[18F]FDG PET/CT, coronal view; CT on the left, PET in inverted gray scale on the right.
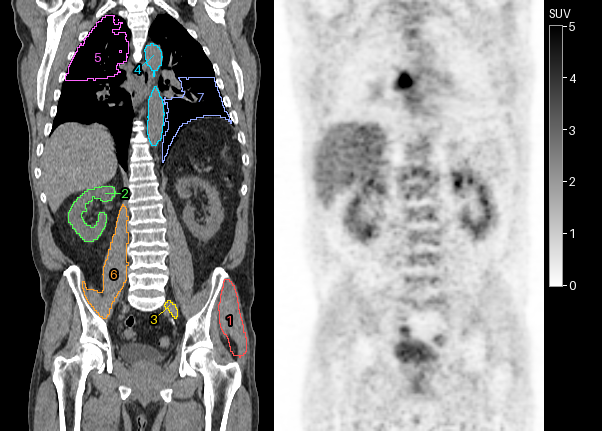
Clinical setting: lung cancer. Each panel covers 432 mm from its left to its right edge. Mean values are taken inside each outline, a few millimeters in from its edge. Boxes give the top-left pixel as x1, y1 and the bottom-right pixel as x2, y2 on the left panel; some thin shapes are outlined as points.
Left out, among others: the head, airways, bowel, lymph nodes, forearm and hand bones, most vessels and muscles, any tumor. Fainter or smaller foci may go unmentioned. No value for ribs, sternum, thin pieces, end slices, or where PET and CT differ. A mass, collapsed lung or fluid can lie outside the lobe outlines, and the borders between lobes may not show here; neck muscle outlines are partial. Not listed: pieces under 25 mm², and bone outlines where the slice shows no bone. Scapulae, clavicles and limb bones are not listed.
The plane lies in the back part of the trunk.
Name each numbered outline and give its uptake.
1: left gluteus medius, SUVmean 0.9
2: right kidney, SUVmean 2.6, similar to the liver
3: left iliac or femoral vein
4: aorta, SUVmean 1.4, below the liver
5: right upper lobe, SUVmean 0.6, well below the liver
6: right iliopsoas, SUVmean 0.9
7: left lower lobe, SUVmean 0.6, well below the liver
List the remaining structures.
Left kidney: x1=176 y1=176 x2=223 y2=241; SUVmean 2.7, similar to the liver
Liver: x1=41 y1=124 x2=116 y2=213; SUVmean 2.4 away from the focus
Right lower lobe: outline 88,79 93,81 103,79 102,81 95,81 93,84 95,90 95,95 92,97 93,101 100,103 103,99 104,101 106,99 110,105 117,105 118,109 123,106 125,101 126,110 132,112 130,132 125,135 128,137 126,166 120,164 117,156 117,144 120,141 115,140 114,133 117,129 110,128 104,121 77,119 76,121 54,123 52,126 63,81 87,81 and x1=108 y1=73 x2=123 y2=102; SUVmean 0.6, well below the liver
Left upper lobe: x1=149 y1=15 x2=214 y2=78; SUVmean 0.5, well below the liver
Portal and splenic vein: x1=204 y1=167 x2=210 y2=171
Pulmonary artery: x1=163 y1=71 x2=178 y2=83
Right gluteus medius: x1=42 y1=279 x2=70 y2=359; SUVmean 1.0
Left gluteus minimus: x1=209 y1=305 x2=226 y2=357; SUVmean 1.0
Right gluteus minimus: outline 72,300 75,300 81,311 79,338 73,346 65,349 59,355 59,350 68,340 72,325; SUVmean 0.9
Left iliopsoas: outline 166,201 170,202 182,239 187,247 191,268 190,295 194,296 206,281 209,281 211,285 206,301 201,305 198,312 189,318 185,316 176,290 171,284 171,264 169,263 171,242 167,237 169,219 164,213; SUVmean 0.8
Left hip bone: outline 215,268 222,268 227,276 222,281 209,313 208,336 212,348 209,351 196,351 191,355 188,353 186,361 188,365 190,364 193,367 194,374 193,376 189,374 180,376 179,367 183,339 185,338 185,326 188,320 196,315 206,303 211,293 and x1=159 y1=388 x2=170 y2=402; SUVmean 0.9
Right hip bone: outline 72,264 79,270 79,288 84,299 105,324 107,340 109,341 109,353 111,354 111,372 108,372 105,366 101,368 103,364 106,364 106,358 102,353 101,355 97,349 90,346 82,346 80,342 80,337 82,336 82,311 73,290 68,284 68,279 63,274 68,269 68,266 and x1=119 y1=386 x2=130 y2=398; SUVmean 1.0
Sacrum: x1=129 y1=294 x2=163 y2=310; SUVmean 1.8
Vertebrae (parts of 14 levels): x1=120 y1=0 x2=147 y2=10 and x1=127 y1=13 x2=148 y2=27 and x1=131 y1=28 x2=146 y2=40 and x1=133 y1=41 x2=142 y2=55 and x1=134 y1=56 x2=140 y2=61 and x1=135 y1=122 x2=140 y2=125 and x1=132 y1=127 x2=145 y2=141 and x1=130 y1=144 x2=151 y2=160 and x1=129 y1=163 x2=154 y2=181 and x1=129 y1=182 x2=161 y2=201 and x1=129 y1=204 x2=165 y2=224 and x1=129 y1=229 x2=167 y2=246 and x1=127 y1=251 x2=167 y2=269 and x1=129 y1=274 x2=167 y2=289; SUVmean 2.1
Right ribs: outline 108,0 110,2 114,2 115,5 110,6 105,12 103,12 100,16 96,18 96,13 101,7 105,6 108,3 and x1=120 y1=11 x2=125 y2=16 and x1=79 y1=32 x2=86 y2=40 and x1=68 y1=52 x2=73 y2=59 and x1=59 y1=73 x2=64 y2=81 and x1=53 y1=90 x2=59 y2=100 and x1=51 y1=107 x2=56 y2=117 and x1=45 y1=124 x2=50 y2=134 and x1=37 y1=144 x2=42 y2=155 and x1=35 y1=169 x2=39 y2=177 and x1=40 y1=193 x2=45 y2=201
Left ribs: outline 154,0 162,0 165,4 167,4 173,11 175,11 177,15 176,18 171,16 165,8 154,3 and x1=148 y1=7 x2=151 y2=12 and x1=188 y1=30 x2=196 y2=38 and x1=202 y1=47 x2=208 y2=55 and x1=213 y1=64 x2=218 y2=74 and x1=216 y1=81 x2=222 y2=89 and x1=223 y1=97 x2=229 y2=106 and x1=230 y1=111 x2=236 y2=123 and x1=238 y1=131 x2=243 y2=143 and x1=243 y1=154 x2=248 y2=164 and x1=240 y1=186 x2=246 y2=194
Increased uptake in or close to the left kidney lies at x1=180 y1=178 x2=186 y2=186; peak above SUV 5, the top of the scale. Increased uptake in or close to the right kidney lies at x1=94 y1=232 x2=95 y2=235; peak SUV 4.3 in this picture.
A focus of increased uptake lies in the chest, near the midline, at x1=121 y1=71 x2=140 y2=89; peak above SUV 5, the top of the scale. Focal uptake over the liver, at x1=95 y1=180 x2=98 y2=185: peak SUV 4.1 in this picture.
There is also increased uptake at x1=127 y1=350 x2=129 y2=353 and x1=143 y1=350 x2=146 y2=353 (highest among them: peak SUV 4.2 in this picture).